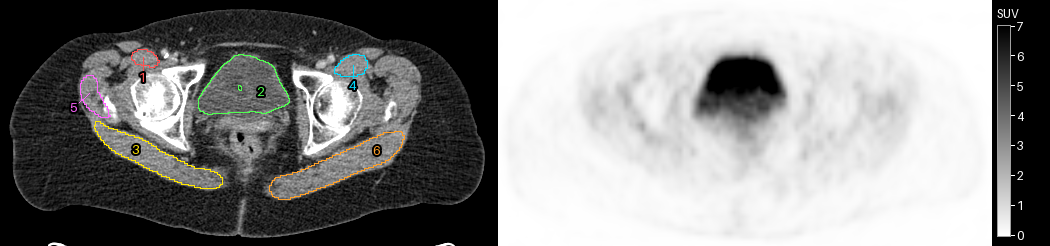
FDG PET/CT, transverse slice; left: CT; right: PET, darker meaning more uptake.
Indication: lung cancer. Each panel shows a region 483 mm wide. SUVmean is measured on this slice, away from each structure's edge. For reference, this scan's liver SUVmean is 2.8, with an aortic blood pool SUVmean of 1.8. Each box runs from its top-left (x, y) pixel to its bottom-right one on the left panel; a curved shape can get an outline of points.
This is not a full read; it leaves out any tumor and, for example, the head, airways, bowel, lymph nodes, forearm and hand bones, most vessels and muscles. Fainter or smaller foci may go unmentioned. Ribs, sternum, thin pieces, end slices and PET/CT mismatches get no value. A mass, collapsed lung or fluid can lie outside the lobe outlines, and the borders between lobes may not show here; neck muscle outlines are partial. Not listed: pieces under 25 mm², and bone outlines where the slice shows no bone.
Pelvis.
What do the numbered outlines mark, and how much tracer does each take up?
1: right iliopsoas, SUVmean 0.6
2: urinary bladder, peak above SUV 7, the top of the scale
3: right gluteus maximus, SUVmean 0.7
4: left iliopsoas, SUVmean 0.6
5: right gluteus medius, SUVmean 1.0
6: left gluteus maximus, SUVmean 0.6
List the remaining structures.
Left external iliac or femoral artery: (328, 54) to (334, 62)
Right external iliac or femoral artery: (161, 49) to (168, 57)
Left external iliac or femoral vein: (315, 60) to (327, 68)
Right external iliac or femoral vein: (168, 54) to (176, 62)
Left hip bone around the acetabulum: (292, 69) to (348, 154); SUVmean 0.9
Right hip bone around the acetabulum: outline (200, 63) (205, 65) (204, 73) (190, 86) (185, 98) (182, 131) (188, 147) (183, 150) (141, 125) (141, 118) (163, 117) (174, 107) (175, 89) (161, 76) (163, 69); SUVmean 1.0
Left femur: (317, 81) to (362, 127) and (384, 101) to (394, 121); SUVmean 0.5
Right femur: (129, 74) to (179, 120) and (104, 96) to (116, 119); SUVmean 0.6